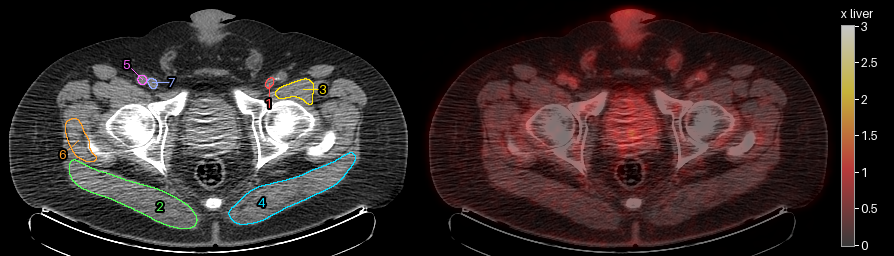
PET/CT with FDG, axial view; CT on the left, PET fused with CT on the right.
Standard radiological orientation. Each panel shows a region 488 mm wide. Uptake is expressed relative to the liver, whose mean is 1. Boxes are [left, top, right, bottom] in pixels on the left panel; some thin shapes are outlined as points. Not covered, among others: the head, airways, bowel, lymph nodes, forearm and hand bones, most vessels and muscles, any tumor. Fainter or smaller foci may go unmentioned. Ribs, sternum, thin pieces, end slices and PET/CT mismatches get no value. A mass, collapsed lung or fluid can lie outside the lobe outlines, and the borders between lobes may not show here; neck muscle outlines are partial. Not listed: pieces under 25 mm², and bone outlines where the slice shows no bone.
Pelvic level.
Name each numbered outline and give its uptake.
1: left femoral vein
2: right gluteus maximus, mean uptake 0.3 times the liver's
3: left iliopsoas, mean uptake 0.3 times the liver's
4: left gluteus maximus, mean uptake 0.2 times the liver's
5: right femoral artery
6: right gluteus medius, mean uptake 0.5 times the liver's
7: right femoral vein
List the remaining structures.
Urinary bladder: [187, 98, 235, 131]; peak uptake 1.1 times the liver's mean
Left femoral artery: [275, 71, 286, 82]
Left gluteus medius: [337, 116, 351, 145]; mean uptake 0.5 times the liver's
Right gluteus minimus: [92, 136, 101, 145]
Right iliopsoas: [108, 78, 143, 98]; mean uptake 0.4 times the liver's
Left hip bone around the acetabulum: outline 235,90 251,98 272,103 261,117 262,131 266,135 279,138 288,146 285,151 259,168 256,167 258,147 252,120 238,106; mean uptake 0.4 times the liver's
Right hip bone around the acetabulum: outline 182,92 186,92 184,104 167,122 162,149 165,170 162,173 139,158 132,149 158,133 159,123 148,105 169,100; mean uptake 0.5 times the liver's
Coccyx or lowest sacrum: [206, 199, 221, 207]
Left femur: [266, 100, 315, 144] and [309, 132, 334, 155]; mean uptake 0.2 times the liver's
Right femur: [105, 104, 154, 148] and [90, 145, 97, 151]; mean uptake 0.2 times the liver's